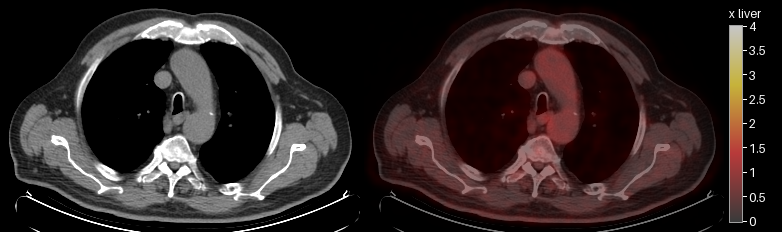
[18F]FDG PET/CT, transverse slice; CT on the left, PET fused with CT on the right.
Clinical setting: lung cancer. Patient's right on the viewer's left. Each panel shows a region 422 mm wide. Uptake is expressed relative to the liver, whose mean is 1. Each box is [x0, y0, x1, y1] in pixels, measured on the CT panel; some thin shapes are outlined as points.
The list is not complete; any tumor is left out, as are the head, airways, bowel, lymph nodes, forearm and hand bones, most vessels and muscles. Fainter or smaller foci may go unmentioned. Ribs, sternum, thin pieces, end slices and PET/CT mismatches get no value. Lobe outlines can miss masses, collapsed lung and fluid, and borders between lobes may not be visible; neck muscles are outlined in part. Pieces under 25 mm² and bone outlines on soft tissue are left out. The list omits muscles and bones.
Thoracic level.
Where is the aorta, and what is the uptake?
At [172, 51, 214, 143]; mean uptake 0.7 times the liver's.
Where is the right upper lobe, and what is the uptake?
At [82, 41, 171, 170]; mean uptake 0.2 times the liver's.
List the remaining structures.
Left upper lobe: [200, 43, 274, 180]; mean uptake 0.2 times the liver's
Left lower lobe: [201, 157, 229, 182]